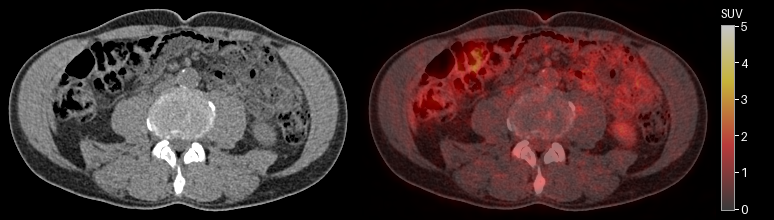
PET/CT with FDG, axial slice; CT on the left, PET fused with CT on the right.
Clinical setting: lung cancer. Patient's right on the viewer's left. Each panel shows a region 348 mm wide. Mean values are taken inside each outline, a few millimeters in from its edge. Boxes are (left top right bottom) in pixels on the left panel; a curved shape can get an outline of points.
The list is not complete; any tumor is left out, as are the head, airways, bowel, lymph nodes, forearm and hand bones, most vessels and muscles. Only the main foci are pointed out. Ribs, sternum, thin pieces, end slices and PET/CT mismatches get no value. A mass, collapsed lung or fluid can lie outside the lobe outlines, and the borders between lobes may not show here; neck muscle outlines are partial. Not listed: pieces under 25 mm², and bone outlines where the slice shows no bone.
The slice passes through the abdomen.
The left kidney is at (254 123 274 143). Liver at (49 116 54 128). Aorta (177 67 199 86): SUVmean 1.1. Left deep back muscles (188 155 253 199): SUVmean 0.5. Right deep back muscles, (98 153 170 197), SUVmean 0.5. The left psoas is at (211 92 244 145), SUVmean 0.7. The right psoas is at (111 93 150 139), SUVmean 0.6. The vertebrae (parts of two levels) are at (152 141 167 156) and (192 143 205 160) and (162 147 174 165) and (185 149 197 162) and (174 169 184 192).